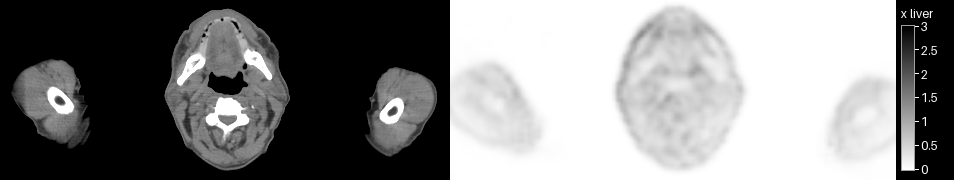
PET/CT with FDG, transverse slice; CT on the left, PET in inverted gray scale on the right.
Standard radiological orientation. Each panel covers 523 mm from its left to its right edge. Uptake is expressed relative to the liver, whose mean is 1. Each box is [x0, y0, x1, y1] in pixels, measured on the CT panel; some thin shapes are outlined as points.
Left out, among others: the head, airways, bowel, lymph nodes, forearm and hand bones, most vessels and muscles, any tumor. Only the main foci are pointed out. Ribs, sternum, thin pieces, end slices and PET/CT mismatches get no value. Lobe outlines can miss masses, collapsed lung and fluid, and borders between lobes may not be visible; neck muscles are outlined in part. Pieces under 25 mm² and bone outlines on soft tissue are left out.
Level of the upper cervical spine.
The left humerus is at [380, 97, 403, 122], mean uptake 0.5 times the liver's. Right humerus [47, 86, 72, 112]: mean uptake 0.5 times the liver's. Cervical vertebrae (parts of two levels) at [220, 98, 237, 107] and outline 219,99 221,105 228,110 238,104 243,109 240,113 248,119 245,124 234,127 224,138 224,131 220,127 206,121 206,117 215,112.